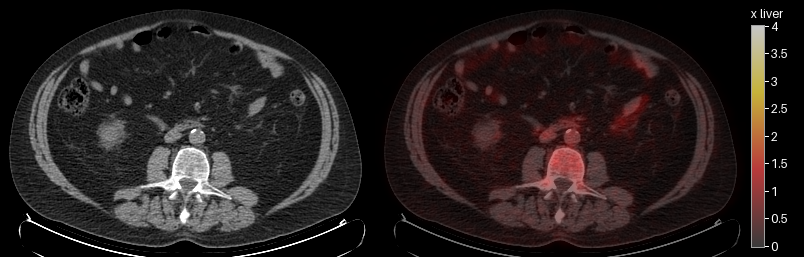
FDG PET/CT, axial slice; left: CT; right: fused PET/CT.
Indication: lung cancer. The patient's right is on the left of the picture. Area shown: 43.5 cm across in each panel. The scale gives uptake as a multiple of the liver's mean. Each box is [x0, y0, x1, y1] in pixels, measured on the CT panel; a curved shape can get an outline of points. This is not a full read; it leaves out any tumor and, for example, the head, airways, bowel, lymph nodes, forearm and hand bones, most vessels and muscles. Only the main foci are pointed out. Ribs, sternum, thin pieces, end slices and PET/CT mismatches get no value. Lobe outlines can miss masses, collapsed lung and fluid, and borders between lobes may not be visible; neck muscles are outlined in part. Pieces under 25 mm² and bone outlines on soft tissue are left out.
Abdominal level.
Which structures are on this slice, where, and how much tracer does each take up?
On this slice:
Right kidney: [99, 122, 122, 146]
Aorta: [189, 129, 204, 144]; about 0.8 x liver
IVC: [164, 129, 181, 141]
Left paraspinal muscles: [191, 199, 249, 230]; about 0.3 x liver
Right paraspinal muscles: [118, 193, 177, 229]; about 0.3 x liver
Left psoas muscle: [212, 153, 230, 186]; about 0.3 x liver
Right psoas muscle: [148, 148, 167, 180]; about 0.3 x liver
Vertebrae (parts of two levels): outline 185,148 194,148 205,155 208,184 228,198 199,191 189,193 198,184 197,180 190,177 179,178 177,181 180,188 173,190 161,186 143,186 168,180 178,152 and [180, 210, 188, 222]; about 1.0 x liver